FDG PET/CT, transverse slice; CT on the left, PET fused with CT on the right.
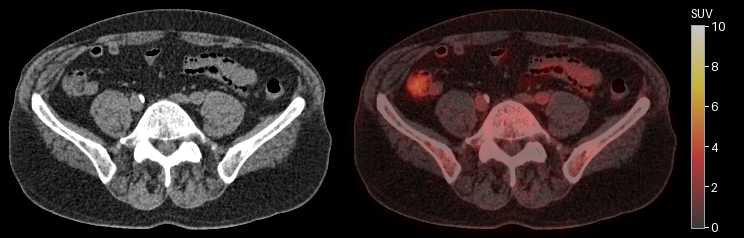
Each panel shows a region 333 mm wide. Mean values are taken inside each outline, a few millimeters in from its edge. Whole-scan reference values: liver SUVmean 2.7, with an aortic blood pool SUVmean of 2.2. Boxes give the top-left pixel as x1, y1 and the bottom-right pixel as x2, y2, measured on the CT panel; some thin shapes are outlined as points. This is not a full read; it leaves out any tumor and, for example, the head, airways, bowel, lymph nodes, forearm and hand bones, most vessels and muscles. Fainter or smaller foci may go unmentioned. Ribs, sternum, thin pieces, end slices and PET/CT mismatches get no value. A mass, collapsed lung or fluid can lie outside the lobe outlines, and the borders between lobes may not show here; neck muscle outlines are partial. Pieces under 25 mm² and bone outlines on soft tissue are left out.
Level of the iliac crests.
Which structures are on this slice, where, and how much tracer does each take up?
Left iliac artery at x1=191 y1=92 x2=204 y2=103. Right iliac artery at x1=132 y1=95 x2=142 y2=99. Left iliac vein at x1=171 y1=94 x2=190 y2=103. Right iliac vein at x1=129 y1=97 x2=142 y2=111. The left deep back muscles are at x1=175 y1=166 x2=219 y2=205, SUVmean 0.7. The right deep back muscles are at x1=115 y1=160 x2=162 y2=207, SUVmean 0.6. Left gluteus medius x1=242 y1=123 x2=299 y2=173: SUVmean 0.6. Right gluteus medius, outline 34,121 76,146 90,160 93,173 85,173 58,157 38,136, SUVmean 0.6. Left psoas, x1=200 y1=92 x2=241 y2=134, SUVmean 0.7. Right psoas x1=92 y1=91 x2=130 y2=131: SUVmean 0.7. The right iliacus is at x1=60 y1=118 x2=96 y2=139. The left ilium is at outline 299,97 304,100 304,108 275,136 252,151 239,166 233,180 226,183 217,167 229,149 261,132, SUVmean 1.4. The right ilium is at outline 34,92 63,126 104,147 114,164 114,173 108,182 100,179 94,163 84,151 38,117 31,103, SUVmean 1.4. Vertebra, outline 160,101 181,107 205,138 203,142 196,133 173,139 145,138 148,145 163,157 170,157 185,144 198,158 169,165 167,185 162,163 148,157 137,160 143,148 141,139 131,145 122,142 122,138 139,125 149,107, SUVmean 2.0.
There is increased uptake outside the named organs at x1=67 y1=79 x2=79 y2=91 (peak SUV 4.9 in this picture).